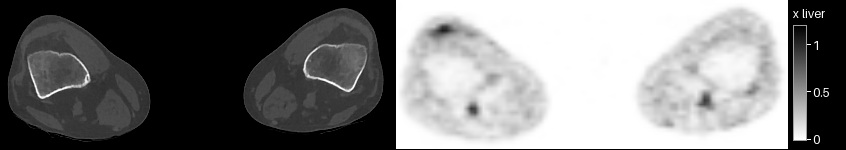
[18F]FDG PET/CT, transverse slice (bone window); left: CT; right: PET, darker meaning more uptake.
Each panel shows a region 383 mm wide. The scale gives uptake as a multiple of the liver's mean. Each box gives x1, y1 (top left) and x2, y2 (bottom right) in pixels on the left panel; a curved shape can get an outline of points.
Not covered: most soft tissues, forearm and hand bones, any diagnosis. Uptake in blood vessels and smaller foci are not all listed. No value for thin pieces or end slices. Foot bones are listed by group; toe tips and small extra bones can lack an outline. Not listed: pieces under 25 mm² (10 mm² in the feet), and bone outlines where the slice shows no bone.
The slice passes through the thighs.
| Structure | Location | Uptake |
|---|---|---|
| left femur | x1=304 y1=42 x2=367 y2=91 | about 0.1 x liver |
| right femur | x1=27 y1=49 x2=89 y2=98 | about 0.1 x liver |